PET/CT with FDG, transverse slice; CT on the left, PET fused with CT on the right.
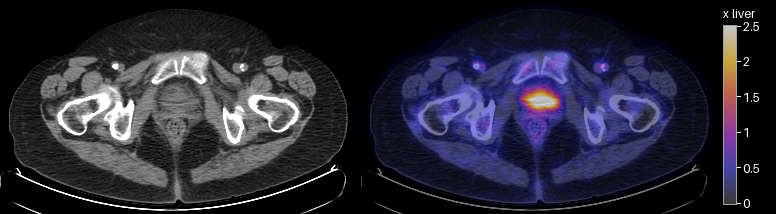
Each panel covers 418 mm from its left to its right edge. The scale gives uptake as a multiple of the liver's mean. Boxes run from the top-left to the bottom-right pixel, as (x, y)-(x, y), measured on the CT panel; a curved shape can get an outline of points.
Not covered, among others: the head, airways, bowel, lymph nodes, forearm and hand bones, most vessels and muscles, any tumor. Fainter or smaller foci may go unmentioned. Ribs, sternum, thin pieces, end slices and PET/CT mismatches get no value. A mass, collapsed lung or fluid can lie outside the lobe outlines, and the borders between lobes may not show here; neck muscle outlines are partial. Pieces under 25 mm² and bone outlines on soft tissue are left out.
The slice passes through the pelvis.
| Structure | Location | Uptake |
|---|---|---|
| urinary bladder | (162, 83)-(197, 106) | peak above 2.5 times the liver's mean, the top of the scale |
| left femoral artery | (240, 63)-(247, 70) | - |
| right femoral artery | (112, 63)-(116, 68) | - |
| left femoral vein | (233, 63)-(240, 71) | - |
| left gluteus maximus | (194, 137)-(293, 182) | mean uptake 0.2 times the liver's |
| right gluteus maximus | (61, 139)-(163, 185) | mean uptake 0.3 times the liver's |
| left iliopsoas | (253, 75)-(271, 91) | mean uptake 0.3 times the liver's |
| right iliopsoas | (82, 72)-(101, 89) | mean uptake 0.3 times the liver's |
| left ischium | (223, 109)-(243, 143) | mean uptake 0.5 times the liver's |
| left pubic bone | (180, 55)-(205, 83) | mean uptake 0.6 times the liver's |
| right acetabulum and ischium | (107, 101)-(133, 140) | mean uptake 0.5 times the liver's |
| right pubic bone | (152, 58)-(177, 83) | mean uptake 0.6 times the liver's |
| left femur | (249, 94)-(298, 131) | mean uptake 0.3 times the liver's |
| right femur | (57, 87)-(119, 134) | mean uptake 0.3 times the liver's |
Increased uptake in or close to the urinary bladder lies at (166, 94)-(194, 107); peak above 2.5 times the liver's mean, the top of the scale.